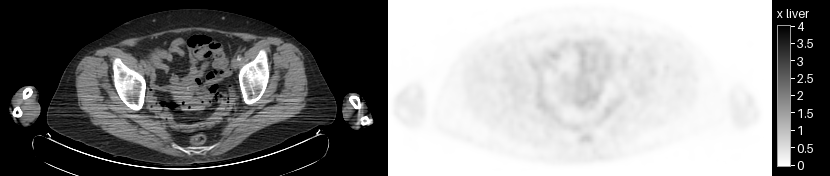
FDG PET/CT, axial slice; CT on the left, PET in inverted gray scale on the right.
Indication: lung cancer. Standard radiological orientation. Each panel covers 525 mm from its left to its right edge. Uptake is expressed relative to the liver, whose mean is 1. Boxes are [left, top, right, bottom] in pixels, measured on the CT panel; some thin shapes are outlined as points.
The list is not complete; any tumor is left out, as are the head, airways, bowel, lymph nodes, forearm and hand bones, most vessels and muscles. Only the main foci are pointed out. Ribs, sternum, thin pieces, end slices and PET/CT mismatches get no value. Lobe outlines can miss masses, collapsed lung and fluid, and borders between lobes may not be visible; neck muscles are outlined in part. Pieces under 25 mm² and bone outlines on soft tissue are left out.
Pelvis.
| Structure | Location | Uptake |
|---|---|---|
| left external iliac or femoral artery | [237, 55, 241, 60] | - |
| right external iliac or femoral artery | [141, 60, 145, 65] | - |
| left external iliac or femoral vein | [231, 59, 237, 68] | - |
| right external iliac or femoral vein | [145, 64, 152, 75] | - |
| left gluteus maximus | outline 298,97 302,97 302,107 298,112 264,126 236,146 223,147 227,138 255,115 | about 0.2 x liver |
| right gluteus maximus | outline 84,107 107,112 136,128 151,133 167,143 175,152 167,153 116,136 94,123 | about 0.3 x liver |
| left gluteus medius | [270, 52, 303, 102] | about 0.3 x liver |
| right gluteus medius | [77, 67, 107, 109] | about 0.3 x liver |
| left gluteus minimus | [263, 52, 284, 99] | about 0.3 x liver |
| right gluteus minimus | outline 99,62 105,65 108,80 121,103 112,100 102,87 96,68 | about 0.3 x liver |
| left iliopsoas muscle | outline 264,39 270,39 272,43 267,48 261,49 254,58 241,65 243,55 256,43 | about 0.3 x liver |
| right iliopsoas muscle | [108, 49, 143, 74] | about 0.4 x liver |
| left iliac bone and acetabulum | [239, 51, 267, 103] | about 0.4 x liver |
| right iliac bone and acetabulum | [113, 59, 144, 109] | about 0.5 x liver |
| coccyx or lowest sacrum | [173, 144, 216, 153] | - |